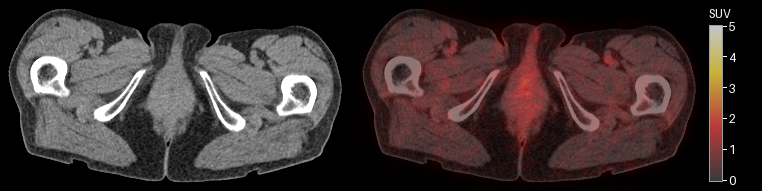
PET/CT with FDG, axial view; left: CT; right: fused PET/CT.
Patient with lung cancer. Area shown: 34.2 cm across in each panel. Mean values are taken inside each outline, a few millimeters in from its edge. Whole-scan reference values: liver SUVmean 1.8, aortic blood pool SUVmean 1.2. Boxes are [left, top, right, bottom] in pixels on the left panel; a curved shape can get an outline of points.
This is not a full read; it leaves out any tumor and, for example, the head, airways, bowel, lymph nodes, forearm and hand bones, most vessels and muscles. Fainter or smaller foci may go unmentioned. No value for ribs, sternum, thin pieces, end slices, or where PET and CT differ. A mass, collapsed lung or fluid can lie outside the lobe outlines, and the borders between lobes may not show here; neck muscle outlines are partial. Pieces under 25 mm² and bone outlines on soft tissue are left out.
The slice passes through the pelvis.
[{"structure": "left gluteus maximus", "location": "[199, 121, 304, 167]", "uptake": "SUVmean about 0.4"}, {"structure": "right gluteus maximus", "location": "[36, 101, 130, 163]", "uptake": "SUVmean about 0.5"}, {"structure": "left inferior pubic (ischiopubic) ramus and ischium", "location": "outline 199,71 206,71 220,100 243,118 241,129 228,129 222,123", "uptake": "SUVmean about 0.6"}, {"structure": "right inferior pubic (ischiopubic) ramus and ischium", "location": "outline 141,70 144,72 123,107 109,120 97,120 94,111 115,101 134,74", "uptake": "SUVmean about 0.5"}, {"structure": "left femur", "location": "[277, 74, 316, 115]", "uptake": "SUVmean about 0.5"}, {"structure": "right femur", "location": "[30, 56, 68, 96]", "uptake": "SUVmean about 0.3"}]